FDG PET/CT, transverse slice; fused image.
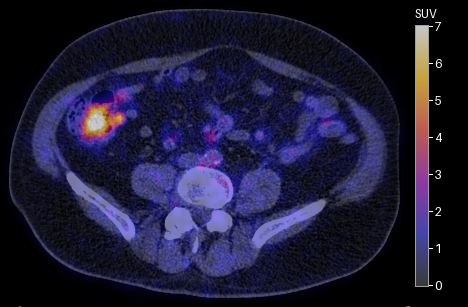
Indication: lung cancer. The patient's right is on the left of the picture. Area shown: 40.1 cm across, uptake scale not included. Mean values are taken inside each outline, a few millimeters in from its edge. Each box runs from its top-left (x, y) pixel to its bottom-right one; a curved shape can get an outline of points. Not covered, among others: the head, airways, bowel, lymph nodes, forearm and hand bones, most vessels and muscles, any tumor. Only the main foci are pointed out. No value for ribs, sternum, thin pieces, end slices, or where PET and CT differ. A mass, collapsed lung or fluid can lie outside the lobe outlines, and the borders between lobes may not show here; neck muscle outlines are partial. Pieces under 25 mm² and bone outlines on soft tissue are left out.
Level of the iliac crests.
[{"structure": "left common iliac artery", "location": "(215, 154) to (222, 162)"}, {"structure": "right common iliac artery", "location": "(203, 151) to (211, 159)"}, {"structure": "left deep back muscles", "location": "(203, 233) to (253, 275)", "uptake": "SUVmean 0.9"}, {"structure": "right deep back muscles", "location": "(135, 223) to (190, 270)", "uptake": "SUVmean 0.9"}, {"structure": "left gluteus medius", "location": "(271, 226) to (307, 242)"}, {"structure": "right gluteus medius", "location": "outline (75, 196) (105, 214) (116, 226) (116, 233) (107, 233) (84, 216) (72, 199)", "uptake": "SUVmean 0.8"}, {"structure": "left psoas", "location": "(240, 169) to (277, 210)", "uptake": "SUVmean 1.0"}, {"structure": "right psoas", "location": "(132, 163) to (174, 199)", "uptake": "SUVmean 1.1"}, {"structure": "right iliacus", "location": "(104, 192) to (119, 205)"}, {"structure": "left ilium", "location": "outline (320, 199) (324, 199) (325, 204) (319, 211) (281, 228) (260, 247) (255, 247) (252, 237) (261, 225) (290, 216)", "uptake": "SUVmean 1.1"}, {"structure": "right ilium", "location": "outline (67, 171) (73, 172) (87, 188) (131, 220) (134, 236) (130, 241) (102, 210) (72, 188) (66, 178)", "uptake": "SUVmean 1.1"}, {"structure": "vertebrae (parts of two levels)", "location": "(180, 166) to (233, 207) and (164, 208) to (185, 228) and (214, 211) to (231, 225) and (174, 212) to (193, 230) and (208, 216) to (227, 230) and (192, 240) to (197, 252)", "uptake": "SUVmean 1.6"}]
Further areas of uptake in the abdomen or pelvis: (84, 106) to (122, 136); peak above SUV 7, the top of the scale.